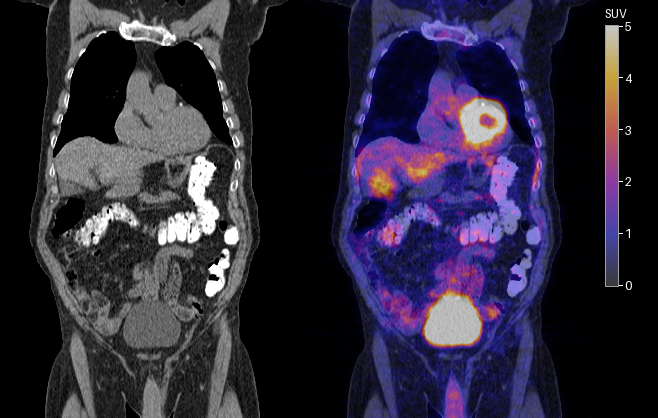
PET/CT with FDG, coronal view; CT on the left, PET fused with CT on the right.
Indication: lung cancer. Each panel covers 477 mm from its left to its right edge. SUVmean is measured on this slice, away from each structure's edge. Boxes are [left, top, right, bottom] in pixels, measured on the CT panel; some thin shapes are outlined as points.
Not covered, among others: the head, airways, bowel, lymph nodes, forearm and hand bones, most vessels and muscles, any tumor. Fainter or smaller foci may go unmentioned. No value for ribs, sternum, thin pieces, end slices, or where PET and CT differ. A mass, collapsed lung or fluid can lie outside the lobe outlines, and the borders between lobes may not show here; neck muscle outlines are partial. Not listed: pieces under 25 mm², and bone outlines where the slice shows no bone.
The plane lies in the front part of the trunk.
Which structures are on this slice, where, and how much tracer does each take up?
On this slice:
Urinary bladder: [124, 302, 180, 346]; peak over SUV 5, where the scale ends
Gallbladder: [60, 180, 81, 194]; SUVmean about 1.4
Liver: [55, 137, 164, 188]; SUVmean about 2.1 away from the foci
Right lower lobe: [53, 146, 60, 155]
Right middle lobe: [55, 107, 120, 145]; SUVmean about 0.5
Left upper lobe: [156, 41, 232, 143]; SUVmean about 0.5
Right upper lobe: [68, 32, 134, 108]; SUVmean about 0.3
Pancreas: [138, 189, 179, 203]; SUVmean about 1.0
Stomach: [164, 157, 190, 186] and [110, 171, 141, 194]; SUVmean about 1.1
Myocardium: [159, 107, 210, 153]; over SUV 5, where the scale ends
Right atrium: [114, 103, 150, 145]; SUVmean about 1.4
Left ventricle: [172, 112, 204, 147]; SUVmean about 4.5
Right ventricle: [142, 126, 172, 153]; SUVmean about 2.0
Aorta: [126, 71, 158, 123]; SUVmean about 1.8
Main pulmonary artery: [153, 84, 174, 111]; SUVmean about 1.6
Sternum: [128, 21, 166, 44]
Right ribs: [96, 30, 104, 36] and [79, 49, 84, 55] and [67, 67, 72, 78] and [64, 94, 68, 104] and [57, 114, 62, 123] and [51, 137, 56, 145] and [49, 165, 53, 175]
Left ribs: [194, 43, 201, 50] and [208, 60, 215, 68] and [218, 81, 221, 89] and [222, 101, 226, 111] and [226, 118, 232, 126] and [232, 137, 238, 145] and [234, 159, 238, 168] and [231, 180, 237, 188]
Increased uptake in or close to the urinary bladder lies at [122, 292, 178, 344]; peak over SUV 5, where the scale ends.
A focus of increased uptake lies in the liver, at [116, 171, 124, 173]; peak SUV 4.5 in this picture. A focus of increased uptake lies at the edge of the liver, at [73, 180, 78, 186]; peak SUV 4.3 in this picture.
Further areas of uptake in the abdomen or pelvis: [79, 187, 86, 190]; peak SUV 4.5 in this picture.